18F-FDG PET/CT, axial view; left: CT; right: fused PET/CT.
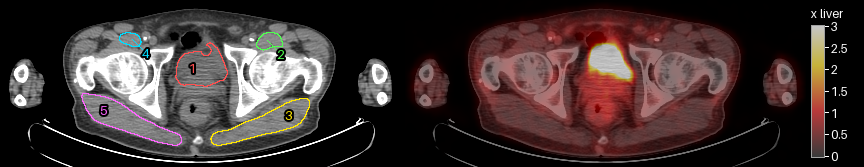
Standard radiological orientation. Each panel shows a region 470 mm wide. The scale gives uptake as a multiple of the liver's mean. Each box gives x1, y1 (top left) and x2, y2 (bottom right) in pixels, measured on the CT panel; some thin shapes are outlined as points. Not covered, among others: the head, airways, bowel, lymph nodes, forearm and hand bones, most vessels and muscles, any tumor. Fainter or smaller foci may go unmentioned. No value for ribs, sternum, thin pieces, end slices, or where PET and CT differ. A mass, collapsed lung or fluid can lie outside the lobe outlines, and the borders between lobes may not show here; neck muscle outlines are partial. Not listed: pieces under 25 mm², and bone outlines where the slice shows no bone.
Pelvis.
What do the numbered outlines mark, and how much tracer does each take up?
1: bladder, peak above the display maximum of 3 x liver
2: left iliopsoas muscle, about 0.3 x liver
3: left gluteus maximus, about 0.3 x liver
4: right iliopsoas muscle, about 0.4 x liver
5: right gluteus maximus, about 0.3 x liver
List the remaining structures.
Left femoral artery: x1=249 y1=33 x2=256 y2=41
Right femoral artery: x1=142 y1=32 x2=149 y2=39
Left femoral vein: x1=241 y1=36 x2=249 y2=45
Right femoral vein: x1=148 y1=36 x2=156 y2=44
Left acetabulum, superior pubic ramus and ischium: x1=225 y1=46 x2=267 y2=116; about 0.4 x liver
Right acetabulum, superior pubic ramus and ischium: outline 168,48 171,49 171,56 162,65 158,75 157,104 160,116 157,117 132,102 129,94 144,88 154,75 153,67 147,64 141,53; about 0.5 x liver
Coccyx or lowest sacrum: x1=194 y1=137 x2=201 y2=143
Left femur: x1=249 y1=52 x2=321 y2=94; about 0.2 x liver
Right femur: x1=75 y1=52 x2=147 y2=95; about 0.3 x liver